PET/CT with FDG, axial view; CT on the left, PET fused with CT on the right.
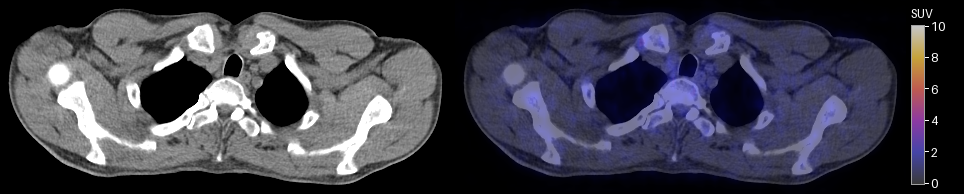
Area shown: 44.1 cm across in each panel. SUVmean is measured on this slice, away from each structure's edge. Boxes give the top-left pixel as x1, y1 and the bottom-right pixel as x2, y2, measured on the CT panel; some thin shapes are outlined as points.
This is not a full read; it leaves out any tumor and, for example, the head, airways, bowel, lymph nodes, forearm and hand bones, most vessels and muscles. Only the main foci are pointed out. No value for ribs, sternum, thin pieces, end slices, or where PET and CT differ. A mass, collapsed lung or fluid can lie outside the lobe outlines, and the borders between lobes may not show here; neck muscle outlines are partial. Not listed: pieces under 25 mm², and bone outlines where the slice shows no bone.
The slice passes through the thoracic inlet.
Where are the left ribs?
At x1=286 y1=56 x2=310 y2=92 and x1=244 y1=100 x2=255 y2=114 and x1=300 y1=111 x2=317 y2=129 and x1=260 y1=120 x2=270 y2=132.
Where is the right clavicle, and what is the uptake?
At x1=186 y1=25 x2=214 y2=52; SUVmean 1.5.
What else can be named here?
Right humerus: x1=46 y1=62 x2=73 y2=89
Right deep back muscles: x1=184 y1=124 x2=217 y2=153; SUVmean 0.7
Left upper lobe: x1=257 y1=65 x2=306 y2=124; SUVmean 0.5
Right scapula: outline 73,81 83,83 98,122 112,136 132,144 151,140 154,146 137,148 107,137 101,141 104,163 90,160 87,157 90,144 78,128 77,115 58,102 59,91; SUVmean 1.2
Vertebrae (parts of two levels): x1=207 y1=79 x2=246 y2=104 and x1=187 y1=104 x2=216 y2=129 and x1=232 y1=108 x2=242 y2=118 and x1=240 y1=117 x2=259 y2=135; SUVmean 1.7
Left scapula: outline 377,95 389,103 391,114 385,123 374,124 368,130 365,142 353,157 356,171 337,173 341,158 337,151 307,157 287,150 290,141 295,139 303,149 312,151 327,149 344,140 355,131 368,103 and x1=298 y1=127 x2=309 y2=129; SUVmean 1.2
Left clavicle: x1=250 y1=30 x2=275 y2=54; SUVmean 1.3
Left deep back muscles: x1=227 y1=128 x2=259 y2=157; SUVmean 0.7
Right ribs: x1=154 y1=48 x2=182 y2=70 and x1=127 y1=84 x2=139 y2=107 and outline 201,94 207,99 207,104 196,111 186,125 162,135 152,130 158,125 173,122 194,106
Right upper lobe: x1=141 y1=59 x2=210 y2=121; SUVmean 0.5